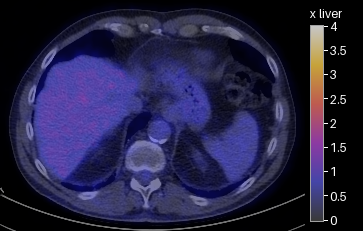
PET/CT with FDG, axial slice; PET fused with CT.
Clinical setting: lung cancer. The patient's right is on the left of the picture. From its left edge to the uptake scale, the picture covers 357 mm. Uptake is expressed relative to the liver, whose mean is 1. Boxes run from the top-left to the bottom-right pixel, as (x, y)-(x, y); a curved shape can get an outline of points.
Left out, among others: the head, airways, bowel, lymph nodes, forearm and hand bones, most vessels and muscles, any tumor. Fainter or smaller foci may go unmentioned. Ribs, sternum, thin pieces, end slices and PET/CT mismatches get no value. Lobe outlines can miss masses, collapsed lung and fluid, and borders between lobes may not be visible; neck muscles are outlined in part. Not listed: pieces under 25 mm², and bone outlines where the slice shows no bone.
Lower chest and upper abdomen.
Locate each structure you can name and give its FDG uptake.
Liver (34, 56)-(144, 178): here 0.9 times the whole liver's mean. The left lower lobe is at (193, 184)-(237, 196). The right lower lobe is at (129, 116)-(147, 134) and (65, 184)-(83, 189) and (38, 76)-(43, 89) and (107, 177)-(112, 182). Right middle lobe at (55, 30)-(111, 59). Left upper lobe: outline (230, 39) (247, 44) (260, 53) (273, 78) (236, 57) (231, 50). The spleen is at (203, 112)-(257, 178), mean uptake 0.7 times the liver's. The stomach is at (165, 71)-(210, 129), mean uptake 0.8 times the liver's. Right ventricle at (160, 67)-(168, 72) and (194, 55)-(199, 61). The aorta is at (147, 121)-(170, 141), mean uptake 0.7 times the liver's. Inferior vena cava, (122, 94)-(142, 112), mean uptake 0.7 times the liver's. Left deep back muscles, (151, 189)-(193, 212), mean uptake 0.3 times the liver's. Right deep back muscles (93, 187)-(140, 211): mean uptake 0.4 times the liver's. The vertebrae (parts of two levels) are at (127, 164)-(161, 171) and (152, 179)-(159, 182) and outline (135, 182) (142, 187) (146, 187) (152, 183) (159, 184) (148, 195) (146, 200) (147, 207) (144, 206) (145, 201) (142, 194) (131, 186). Right ribs: (41, 50)-(54, 68) and (29, 86)-(35, 103) and (26, 123)-(32, 139) and (35, 160)-(47, 178) and (79, 192)-(98, 198). The left ribs are at (232, 30)-(241, 39) and (267, 57)-(277, 76) and (276, 104)-(281, 120) and (267, 139)-(275, 154) and (237, 178)-(253, 193) and (189, 196)-(206, 204).